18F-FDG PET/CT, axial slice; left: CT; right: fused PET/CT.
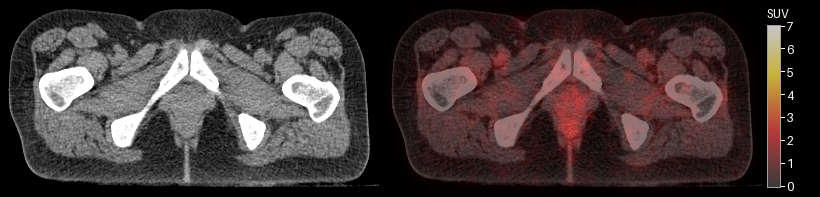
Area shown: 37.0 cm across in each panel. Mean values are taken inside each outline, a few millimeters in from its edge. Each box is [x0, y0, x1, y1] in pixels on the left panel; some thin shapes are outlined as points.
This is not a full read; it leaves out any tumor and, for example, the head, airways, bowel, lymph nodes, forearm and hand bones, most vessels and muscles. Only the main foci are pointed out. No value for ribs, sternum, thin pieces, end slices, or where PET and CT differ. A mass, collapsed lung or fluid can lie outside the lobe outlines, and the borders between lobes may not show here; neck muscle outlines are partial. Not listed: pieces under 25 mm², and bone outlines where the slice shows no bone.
Pelvic level.
| Structure | Location | Uptake |
|---|---|---|
| left gluteus maximus | [248, 119, 347, 165] | SUVmean 0.5 |
| right gluteus maximus | [37, 110, 139, 162] | SUVmean 0.6 |
| left iliopsoas | [277, 52, 299, 74] | SUVmean 0.7 |
| right iliopsoas | [81, 52, 103, 69] | SUVmean 0.8 |
| left pubic bone | [191, 47, 220, 97] | SUVmean 1.2 |
| left ischium | [238, 113, 265, 149] | SUVmean 0.7 |
| right ischium and pubic bone | outline 181,47 187,50 187,72 148,107 134,130 130,145 117,145 112,137 112,122 139,113 148,106 | SUVmean 0.9 |
| left femur | [282, 75, 339, 122] | SUVmean 0.6 |
| right femur | [39, 67, 93, 111] | SUVmean 0.6 |